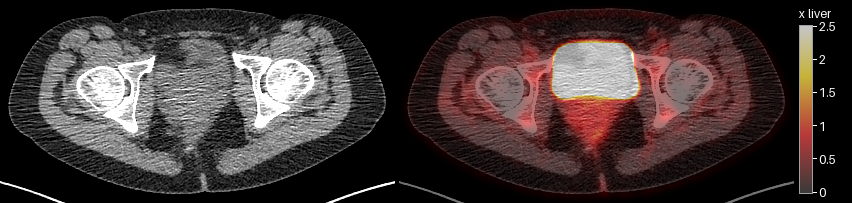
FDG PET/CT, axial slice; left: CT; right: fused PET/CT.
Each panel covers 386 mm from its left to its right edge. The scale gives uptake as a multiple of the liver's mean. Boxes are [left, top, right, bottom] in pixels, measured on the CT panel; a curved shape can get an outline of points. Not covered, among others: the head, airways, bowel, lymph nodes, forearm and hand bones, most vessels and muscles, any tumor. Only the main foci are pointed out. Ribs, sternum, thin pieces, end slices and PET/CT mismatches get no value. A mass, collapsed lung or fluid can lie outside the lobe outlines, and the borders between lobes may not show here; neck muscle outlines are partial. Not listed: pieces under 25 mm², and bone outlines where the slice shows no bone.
Pelvis.
Bladder, [157, 41, 229, 96], peak above the display maximum of 2.5 x liver. Left femoral artery at [260, 38, 267, 45]. Right femoral artery: [124, 43, 131, 50]. Left femoral vein at [251, 43, 260, 51]. Right femoral vein: [131, 46, 139, 54]. Left gluteus maximus outline 337,105 344,108 344,114 325,133 298,142 236,173 221,170 220,158 226,152 243,148 266,132 314,117: about 0.2 x liver. Right gluteus maximus outline 47,106 100,126 140,148 171,158 176,163 176,171 158,173 72,141 49,124: about 0.2 x liver. The left gluteus medius is at [326, 95, 334, 104]. Right gluteus medius, [43, 68, 62, 107], about 0.3 x liver. The left gluteus minimus is at [314, 81, 324, 100]. Right gluteus minimus: [61, 77, 68, 99]. The left iliopsoas muscle is at [268, 32, 299, 56], about 0.2 x liver. Right iliopsoas muscle, [98, 40, 123, 59], about 0.2 x liver. Left acetabulum, superior pubic ramus and ischium, outline 234,54 270,58 270,64 259,78 260,91 288,101 290,106 262,127 254,127 257,100 251,77 235,64, about 0.5 x liver. Right acetabulum, superior pubic ramus and ischium, outline 151,57 154,58 151,70 140,80 134,109 137,130 132,133 116,120 104,116 104,109 117,105 131,94 131,83 118,66, about 0.6 x liver. The left femur is at [265, 59, 315, 103], about 0.2 x liver. Right femur [75, 66, 124, 110]: about 0.2 x liver.